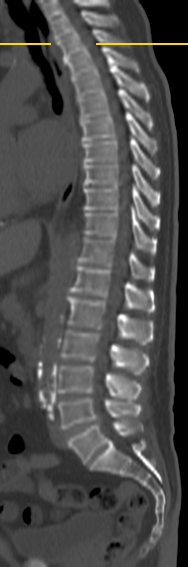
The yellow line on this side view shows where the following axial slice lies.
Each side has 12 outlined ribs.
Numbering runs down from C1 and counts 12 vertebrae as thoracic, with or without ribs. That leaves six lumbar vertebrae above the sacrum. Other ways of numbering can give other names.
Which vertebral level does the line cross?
The line crosses the T3 vertebral body.
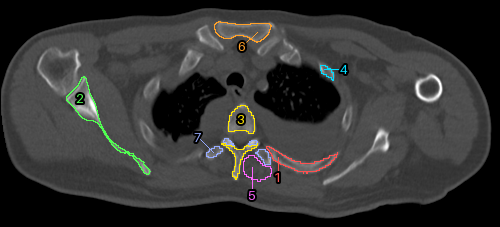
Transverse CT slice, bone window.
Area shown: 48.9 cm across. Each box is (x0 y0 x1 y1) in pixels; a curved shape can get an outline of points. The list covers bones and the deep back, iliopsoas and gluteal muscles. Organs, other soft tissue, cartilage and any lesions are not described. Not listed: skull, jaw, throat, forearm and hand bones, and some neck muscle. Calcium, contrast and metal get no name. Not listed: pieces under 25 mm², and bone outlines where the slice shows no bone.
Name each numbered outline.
1: left 4th rib
2: right scapula
3: T3 vertebra
4: left 2nd rib
5: left deep back muscles
6: sternum
7: T4 vertebra
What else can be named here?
Left 1st rib: (282 43 300 64)
Left 3rd rib: (341 106 351 131)
Right 1st rib: (178 51 200 74)
Right 2nd rib: (144 78 159 99)
Right 3rd rib: (140 121 154 147)
Right 4th rib: (194 150 201 156)
Left clavicle: (257 37 278 54)
Right clavicle: (194 25 223 49)
Left humerus: (415 73 442 102)
Right humerus: (37 47 80 95)
Left scapula: outline 381,126 388,131 387,149 383,153 369,155 354,169 324,184 326,178 344,170 370,148
Right deep back muscles: (203 152 233 176)